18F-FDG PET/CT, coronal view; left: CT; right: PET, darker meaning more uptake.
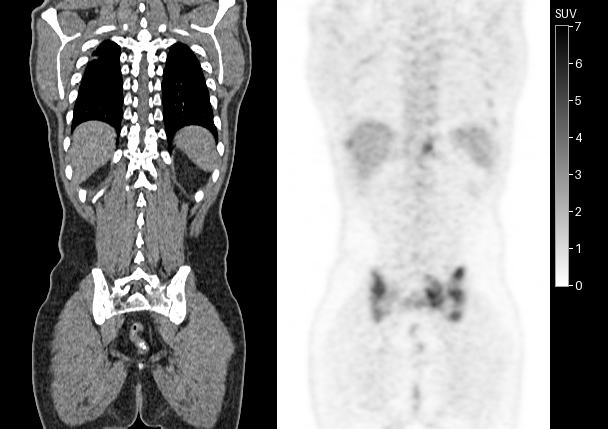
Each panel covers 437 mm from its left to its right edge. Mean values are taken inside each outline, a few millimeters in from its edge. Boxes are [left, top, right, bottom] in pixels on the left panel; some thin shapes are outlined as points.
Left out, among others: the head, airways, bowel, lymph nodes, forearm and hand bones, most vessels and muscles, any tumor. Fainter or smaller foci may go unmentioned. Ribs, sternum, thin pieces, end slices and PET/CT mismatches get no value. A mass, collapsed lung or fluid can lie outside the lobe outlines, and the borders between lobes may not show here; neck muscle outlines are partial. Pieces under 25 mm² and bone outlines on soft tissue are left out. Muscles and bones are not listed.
The plane lies in the back part of the trunk.
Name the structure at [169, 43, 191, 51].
Left upper lobe.
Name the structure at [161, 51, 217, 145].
Left lower lobe, SUVmean about 0.7, well below the liver.
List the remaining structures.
Spleen: [174, 126, 217, 169]; SUVmean about 1.9, similar to the liver
Right lower lobe: [71, 58, 123, 134]; SUVmean about 0.7, well below the liver
Liver: [70, 122, 115, 183]; SUVmean about 2.0
Right upper lobe: [87, 41, 119, 66]
There is a focus of increased uptake in the sacrum (peak SUV 5.7 in this picture), at [150, 290, 164, 306]. A focus of increased uptake lies in the left ilium, at [172, 290, 182, 301]; peak SUV 5.0 in this picture. A focus of increased uptake lies in the right ilium, at [96, 279, 106, 297]; peak SUV 4.8 in this picture.